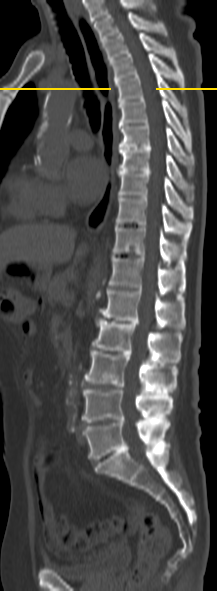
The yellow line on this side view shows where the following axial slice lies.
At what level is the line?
The slice is at T5.
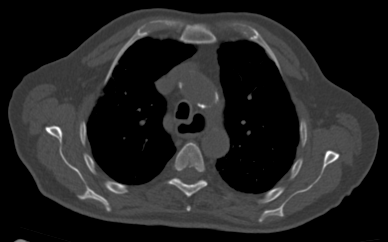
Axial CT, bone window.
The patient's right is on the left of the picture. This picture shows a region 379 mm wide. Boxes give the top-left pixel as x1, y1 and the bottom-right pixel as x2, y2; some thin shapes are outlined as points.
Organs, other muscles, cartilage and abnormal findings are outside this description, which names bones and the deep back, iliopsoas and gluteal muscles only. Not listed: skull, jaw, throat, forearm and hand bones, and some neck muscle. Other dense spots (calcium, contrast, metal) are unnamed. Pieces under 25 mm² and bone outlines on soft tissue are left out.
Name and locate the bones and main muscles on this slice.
| Structure | Location |
|---|---|
| T5 vertebra | x1=174 y1=142 x2=204 y2=172 and x1=166 y1=177 x2=207 y2=195 |
| left 2nd rib | x1=249 y1=29 x2=281 y2=73 |
| left 3rd rib | x1=300 y1=122 x2=306 y2=145 |
| left 4th rib | x1=290 y1=159 x2=301 y2=179 |
| left 5th rib | x1=259 y1=188 x2=282 y2=202 |
| right 2nd rib | x1=105 y1=26 x2=145 y2=82 |
| right 3rd rib | x1=80 y1=122 x2=85 y2=145 |
| right 4th rib | x1=85 y1=154 x2=95 y2=173 |
| right 5th rib | x1=106 y1=182 x2=127 y2=193 |
| sternum | x1=181 y1=25 x2=215 y2=43 |
| left scapula | outline 329,150 336,152 338,157 324,168 318,180 308,189 293,195 283,206 283,215 270,215 259,220 265,210 277,208 292,194 310,185 318,177 324,155 |
| right scapula | outline 53,125 62,132 61,151 66,160 79,171 93,191 108,201 109,209 98,200 79,197 84,192 85,185 62,158 58,140 46,131 46,127 |
| left deep back muscles | x1=194 y1=190 x2=224 y2=210 |
| right deep back muscles | x1=151 y1=188 x2=184 y2=209 |